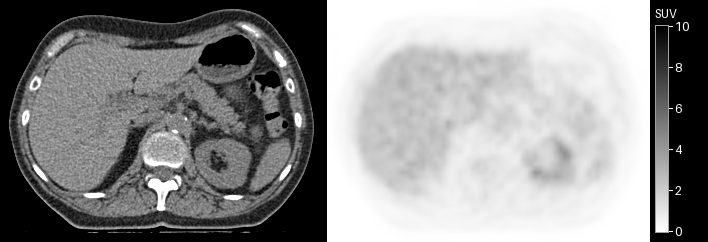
[18F]FDG PET/CT, axial slice; left: CT; right: PET, darker meaning more uptake.
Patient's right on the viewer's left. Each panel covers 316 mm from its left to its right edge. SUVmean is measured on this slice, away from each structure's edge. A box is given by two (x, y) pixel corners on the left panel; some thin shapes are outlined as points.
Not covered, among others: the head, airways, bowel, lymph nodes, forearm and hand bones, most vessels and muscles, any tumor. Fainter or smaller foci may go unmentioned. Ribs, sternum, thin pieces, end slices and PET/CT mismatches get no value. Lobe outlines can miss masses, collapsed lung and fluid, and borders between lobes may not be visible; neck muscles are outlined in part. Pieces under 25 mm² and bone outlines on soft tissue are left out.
The slice passes through the abdomen.
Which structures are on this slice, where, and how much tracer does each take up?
The left adrenal gland is at (197, 117)-(211, 128). The right adrenal gland is at (129, 123)-(142, 128). Left kidney, (195, 139)-(250, 187), SUVmean 2.9. Liver (29, 43)-(204, 190): SUVmean 2.3. Pancreas, outline (188, 74) (196, 74) (233, 109) (238, 116) (236, 121) (244, 125) (241, 131) (209, 116) (191, 91) (177, 87) (175, 83), SUVmean 1.6. Spleen (251, 139)-(290, 190): SUVmean 1.7. Stomach (195, 34)-(256, 98): SUVmean 0.7. Aorta, (166, 112)-(188, 130), SUVmean 1.9. Inferior vena cava, (132, 108)-(159, 124), SUVmean 2.1. Portal and splenic vein: (111, 96)-(139, 107) and (185, 91)-(191, 98). The left deep back muscles are at (168, 188)-(233, 216), SUVmean 0.7. Right deep back muscles (85, 186)-(154, 213): SUVmean 0.6. Left psoas at (186, 157)-(193, 170). The right psoas is at (131, 157)-(139, 170). Vertebrae (parts of two levels) at (148, 162)-(161, 164) and (175, 176)-(181, 184) and (148, 179)-(176, 210). The right ribs are at (31, 77)-(39, 88) and (23, 109)-(28, 124) and (32, 165)-(45, 179) and (85, 192)-(104, 196). Left ribs: (276, 51)-(284, 65) and (286, 79)-(293, 91) and (296, 112)-(301, 125) and (280, 165)-(290, 179) and (225, 195)-(242, 199).